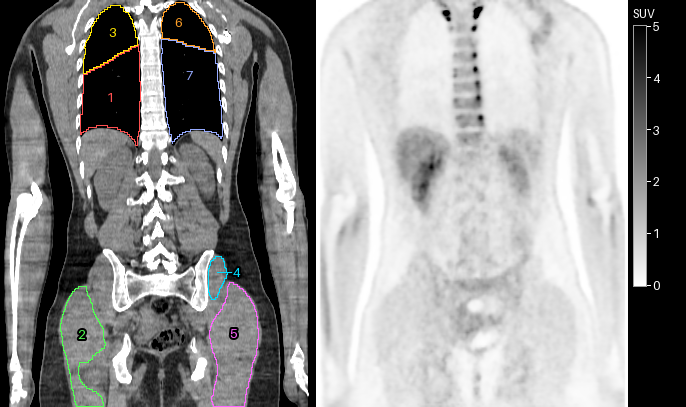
PET/CT with FDG, coronal slice; CT on the left, PET in inverted gray scale on the right.
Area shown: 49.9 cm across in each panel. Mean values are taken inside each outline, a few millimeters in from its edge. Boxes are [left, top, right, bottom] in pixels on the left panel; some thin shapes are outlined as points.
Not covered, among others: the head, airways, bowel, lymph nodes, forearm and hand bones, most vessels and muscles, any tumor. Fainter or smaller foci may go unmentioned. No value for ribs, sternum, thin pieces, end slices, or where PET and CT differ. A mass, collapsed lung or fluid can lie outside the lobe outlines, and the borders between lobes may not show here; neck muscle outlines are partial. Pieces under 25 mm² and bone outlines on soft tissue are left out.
The plane lies in the back part of the trunk.
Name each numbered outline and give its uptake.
1: right lower lobe, SUVmean 0.4, well below the liver
2: right gluteus maximus, SUVmean 0.7
3: right upper lobe, SUVmean 0.3 outside the focus, well below the liver
4: left gluteus medius, SUVmean 0.6
5: left gluteus maximus, SUVmean 0.6
6: left upper lobe, SUVmean 0.2, well below the liver
7: left lower lobe, SUVmean 0.4, well below the liver
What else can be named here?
Left kidney: [197, 158, 213, 195]
Right kidney: [94, 147, 131, 206]; SUVmean 2.8, above the liver
Liver: [82, 128, 126, 176]; SUVmean 1.9
Spleen: [190, 132, 220, 162]; SUVmean 1.4, below the liver
Left deep back muscles: [164, 184, 198, 253] and [152, 0, 159, 1]; SUVmean 0.6
Right deep back muscles: [130, 221, 150, 234] and [124, 0, 139, 4] and [130, 247, 137, 253]
Right gluteus medius: [89, 254, 111, 311]; SUVmean 0.8
Left ilium: [192, 249, 212, 310]; SUVmean 1.2
Left ischium: [191, 356, 206, 381]; SUVmean 0.8
Left hip bone: [190, 339, 196, 353]
Right ilium: [103, 249, 129, 311]; SUVmean 1.2
Right hip bone: [113, 335, 130, 383]; SUVmean 0.8
Sacrum: [124, 268, 194, 304]; SUVmean 1.4
Left humerus: [272, 132, 295, 202]; SUVmean 0.3
Right humerus: [27, 182, 41, 213]; SUVmean 0.2
Left scapula: [219, 32, 229, 43] and [207, 2, 211, 8]; SUVmean 1.4
Right scapula: outline 87,0 89,1 86,5 86,8 81,12 73,32 74,46 72,52 67,53 66,47 70,46 73,41 72,32 77,16 82,7 87,3
Vertebrae (parts of 16 levels): [140, 0, 150, 4] and [148, 4, 162, 11] and [131, 5, 142, 13] and [139, 19, 157, 36] and [140, 35, 157, 50] and [141, 51, 159, 64] and [141, 65, 160, 80] and [141, 81, 161, 95] and [141, 96, 164, 111] and [141, 114, 165, 129] and [140, 132, 167, 148] and [141, 153, 146, 162] and [161, 153, 167, 164] and [135, 172, 153, 201] and outline 162,172 174,177 182,177 183,179 178,183 164,184 163,201 158,197 155,187 160,180 and [166, 191, 171, 201] and [127, 193, 145, 204] and [147, 202, 164, 220] and [141, 216, 146, 227] and outline 157,221 162,232 162,236 155,236 154,238 151,238 147,241 146,237 147,235 148,237 152,236 152,232 154,231 and [143, 237, 146, 245] and [147, 242, 171, 260] and [130, 253, 159, 267] and [162, 254, 177, 269]; SUVmean 1.6
Right ribs: [125, 7, 129, 11] and [85, 19, 92, 31] and [134, 21, 137, 27] and [79, 40, 84, 52] and [77, 60, 81, 71] and [78, 75, 82, 87] and [77, 95, 81, 108] and [76, 116, 79, 129] and [76, 137, 79, 152] and [136, 156, 140, 162] and [80, 163, 82, 176] and [87, 188, 89, 197]
Left ribs: [163, 2, 171, 6] and [190, 4, 204, 17] and [157, 18, 160, 25] and [209, 25, 215, 36] and [216, 47, 221, 55] and [218, 63, 223, 74] and [219, 81, 224, 92] and [222, 98, 224, 110] and [223, 123, 227, 136] and [222, 147, 226, 160] and [170, 156, 174, 160] and [218, 170, 220, 181]
Increased uptake in or close to the right kidney lies at [105, 184, 108, 187] and [113, 163, 117, 169]; brightest of these: peak above SUV 5, the top of the scale.
A focus of increased uptake lies in the chest, left of the midline, next to the left upper lobe and the spine, at [157, 7, 166, 18]; peak above SUV 5, the top of the scale. A focus of increased uptake lies at the edge of the right upper lobe, at [126, 11, 134, 20]; peak above SUV 5, the top of the scale. A focus of increased uptake lies in the chest, left of the midline, next to the spine and the left upper lobe, at [156, 26, 160, 31]; peak above SUV 5, the top of the scale. A focus of increased uptake lies in the chest, left of the midline, next to the spine and the left lower lobe, at [163, 114, 166, 124]; peak SUV 4.9 in this picture. There is a focus of increased uptake in the chest, left of the midline, next to the left lower lobe and the spine (peak SUV 4.8 in this picture), at [161, 95, 164, 103]. Focal uptake in the chest, left of the midline, next to the left lower lobe and the spine, at [160, 81, 162, 88]: peak SUV 4.2 in this picture. At the edge of a vertebra, degenerative change or muscle can take up FDG; infection, inflammation or a tumor can look the same.